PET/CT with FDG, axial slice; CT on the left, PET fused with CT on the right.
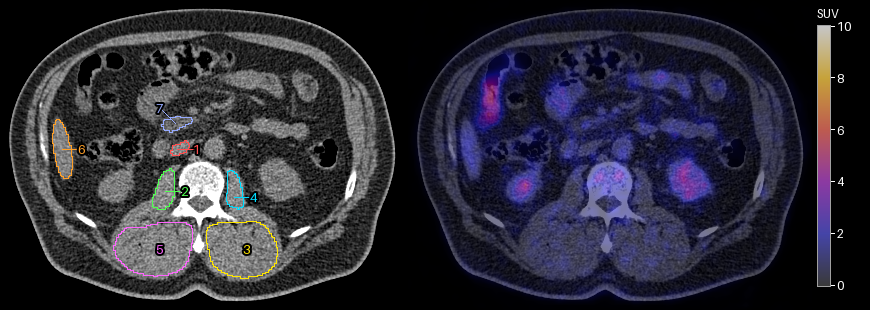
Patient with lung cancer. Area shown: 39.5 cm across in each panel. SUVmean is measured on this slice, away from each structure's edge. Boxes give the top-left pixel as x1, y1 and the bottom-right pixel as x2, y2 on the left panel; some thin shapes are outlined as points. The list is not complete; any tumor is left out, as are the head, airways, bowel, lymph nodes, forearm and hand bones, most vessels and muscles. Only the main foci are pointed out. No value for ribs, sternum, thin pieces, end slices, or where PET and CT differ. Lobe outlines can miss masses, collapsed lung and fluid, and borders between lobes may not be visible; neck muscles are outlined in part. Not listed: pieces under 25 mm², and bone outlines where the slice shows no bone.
Abdominal level.
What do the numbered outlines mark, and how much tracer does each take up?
1: inferior vena cava
2: right psoas, SUVmean about 0.6
3: left deep back muscles, SUVmean about 0.7
4: left psoas, SUVmean about 0.7
5: right deep back muscles, SUVmean about 0.7
6: liver, SUVmean about 1.8
7: pancreas, SUVmean about 1.3
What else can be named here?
Left kidney: x1=260 y1=159 x2=303 y2=199; SUVmean about 3.0
Right kidney: x1=98 y1=170 x2=132 y2=201; SUVmean about 2.8
Aorta: x1=204 y1=137 x2=225 y2=158; SUVmean about 1.5
Vertebrae (parts of two levels): x1=173 y1=162 x2=231 y2=224 and x1=193 y1=236 x2=202 y2=250; SUVmean about 2.0
Right rib: x1=75 y1=213 x2=94 y2=226
Left ribs: x1=346 y1=170 x2=356 y2=198 and x1=292 y1=227 x2=309 y2=235
Increased uptake in or close to the left kidney lies at x1=274 y1=170 x2=277 y2=181; peak SUV 4.3 in this picture. On PET there is increased uptake at x1=115 y1=182 x2=119 y2=189, in or next to the right kidney (peak SUV 4.9 in this picture).
Further areas of uptake in the abdomen or pelvis: x1=77 y1=83 x2=87 y2=106; peak SUV 4.9 in this picture.